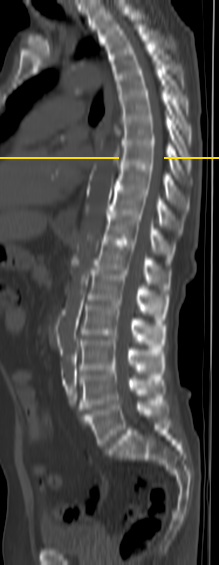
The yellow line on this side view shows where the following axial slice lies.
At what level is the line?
The slice is at T8.
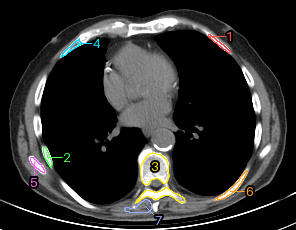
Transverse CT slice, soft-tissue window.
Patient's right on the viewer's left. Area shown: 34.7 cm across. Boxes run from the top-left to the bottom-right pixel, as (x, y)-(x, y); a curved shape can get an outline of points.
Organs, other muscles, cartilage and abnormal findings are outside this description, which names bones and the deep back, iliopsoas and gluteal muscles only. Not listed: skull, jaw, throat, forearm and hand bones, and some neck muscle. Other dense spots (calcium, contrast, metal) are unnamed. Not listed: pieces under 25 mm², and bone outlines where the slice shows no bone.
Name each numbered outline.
1: left 4th rib
2: right 7th rib
3: T8 vertebra
4: right 4th rib
5: right scapula
6: left 8th rib
7: right deep back muscles
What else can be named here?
Part of T7: (153, 202)-(157, 210)
Left 5th rib: (243, 68)-(253, 86)
Left 6th rib: (252, 95)-(259, 112)
Left 7th rib: (254, 125)-(260, 147)
Right 5th rib: (35, 78)-(44, 104)
Right 6th rib: (34, 117)-(40, 136)
Right 8th rib: (62, 183)-(94, 208)
Sternum: (129, 21)-(156, 34)
Left scapula: (261, 146)-(269, 156)
Left deep back muscles: (160, 198)-(193, 211)